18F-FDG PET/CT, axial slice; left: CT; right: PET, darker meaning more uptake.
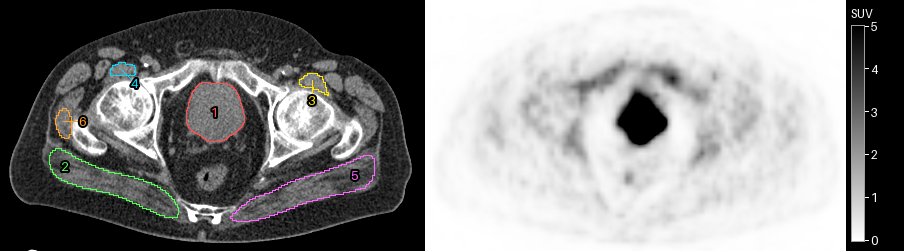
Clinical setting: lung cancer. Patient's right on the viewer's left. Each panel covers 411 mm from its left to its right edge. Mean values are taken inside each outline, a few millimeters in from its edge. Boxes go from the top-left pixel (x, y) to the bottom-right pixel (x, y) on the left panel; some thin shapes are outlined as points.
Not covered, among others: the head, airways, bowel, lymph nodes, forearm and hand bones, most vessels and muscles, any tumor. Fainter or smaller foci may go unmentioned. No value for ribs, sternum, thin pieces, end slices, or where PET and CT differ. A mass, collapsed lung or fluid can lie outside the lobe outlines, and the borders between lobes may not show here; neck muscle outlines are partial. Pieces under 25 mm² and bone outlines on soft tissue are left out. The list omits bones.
The slice passes through the pelvis.
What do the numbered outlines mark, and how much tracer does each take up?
1: urinary bladder, peak above SUV 5, the top of the scale
2: right gluteus maximus, SUVmean 0.4
3: left iliopsoas, SUVmean 0.8
4: right iliopsoas, SUVmean 0.7
5: left gluteus maximus, SUVmean 0.5
6: right gluteus medius, SUVmean 0.8
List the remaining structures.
Left femoral artery: (283, 65) to (295, 75)
Right femoral artery: (141, 55) to (151, 66)
Left femoral vein: (273, 68) to (282, 78)
Right femoral vein: (150, 61) to (160, 71)